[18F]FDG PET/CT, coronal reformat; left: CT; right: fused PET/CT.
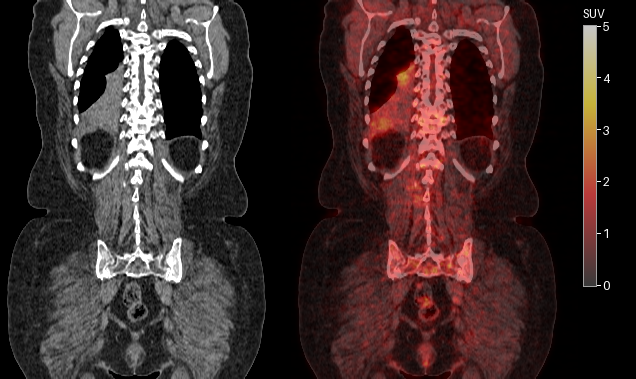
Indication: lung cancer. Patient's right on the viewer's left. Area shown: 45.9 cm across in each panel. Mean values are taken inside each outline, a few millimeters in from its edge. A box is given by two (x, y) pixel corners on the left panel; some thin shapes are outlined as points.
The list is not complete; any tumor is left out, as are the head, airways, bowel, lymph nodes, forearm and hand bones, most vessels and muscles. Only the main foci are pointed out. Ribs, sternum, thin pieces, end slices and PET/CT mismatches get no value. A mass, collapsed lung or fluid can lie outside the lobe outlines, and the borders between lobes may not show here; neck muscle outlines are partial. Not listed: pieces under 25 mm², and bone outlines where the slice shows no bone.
The plane lies in the back part of the trunk.
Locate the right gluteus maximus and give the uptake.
At (44, 250)-(100, 378); SUVmean 0.6.
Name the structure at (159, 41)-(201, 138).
Left lower lobe, SUVmean 0.5.
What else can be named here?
Sacrum: (107, 248)-(168, 279); SUVmean 1.7
Right deep back muscles: (96, 169)-(133, 250) and (121, 0)-(139, 29); SUVmean 0.9
Right ribs: outline (112, 19) (121, 19) (122, 22) (109, 23) (108, 25) (101, 27) (99, 31) (96, 31) (100, 27) (100, 24) (104, 23) (105, 21) (111, 21) and (119, 30)-(125, 38) and (86, 41)-(94, 50) and (123, 43)-(127, 50) and (123, 54)-(128, 65) and (81, 56)-(86, 63) and (77, 68)-(82, 76) and (125, 68)-(129, 76) and (74, 81)-(78, 89) and (123, 83)-(128, 91) and (74, 96)-(77, 104) and (122, 98)-(127, 106) and (74, 114)-(78, 123) and (120, 114)-(126, 121) and (119, 131)-(124, 138) and (72, 139)-(76, 147) and outline (115, 158) (118, 158) (117, 162) (113, 165) (113, 168) (109, 172) (105, 173) (102, 177) (93, 177) (93, 174) (95, 173) (105, 173) (112, 164) (113, 159) and (78, 163)-(83, 170)
Right scapula: outline (66, 0) (70, 0) (72, 8) (79, 13) (100, 13) (96, 16) (86, 16) (85, 14) (78, 21) (77, 35) (72, 41) (70, 51) (72, 69) (70, 76) (68, 74) (68, 58) (71, 38) (76, 29) (77, 19)
Left ilium: (165, 238)-(180, 280); SUVmean 1.7
Right lower lobe: outline (121, 56) (118, 65) (104, 75) (100, 91) (92, 101) (92, 104) (82, 112) (79, 112) (78, 99) (81, 91) (79, 86) (81, 85) (84, 71) (92, 73) (95, 69) (99, 71) (101, 68) (113, 66); SUVmean 0.5
Right ilium: (96, 240)-(112, 279); SUVmean 1.6
Left gluteus medius: (181, 238)-(195, 269); SUVmean 0.6
Right upper lobe: (85, 30)-(121, 72); SUVmean 0.4
Vertebrae (parts of 17 levels): (140, 0)-(144, 3) and (141, 9)-(145, 18) and (125, 19)-(128, 23) and (137, 21)-(146, 31) and (125, 30)-(149, 44) and (153, 30)-(160, 38) and (126, 43)-(158, 57) and (127, 58)-(138, 70) and (144, 58)-(155, 70) and (129, 69)-(138, 83) and (144, 69)-(153, 83) and (128, 84)-(138, 100) and (144, 84)-(154, 100) and (125, 101)-(155, 117) and (126, 118)-(156, 134) and (125, 131)-(132, 138) and (151, 131)-(157, 138) and (129, 135)-(150, 149) and (126, 144)-(131, 153) and (149, 148)-(152, 155) and (129, 152)-(148, 168) and (125, 163)-(127, 168) and (149, 163)-(152, 170) and (131, 171)-(141, 183) and (132, 188)-(138, 200) and (133, 206)-(138, 219) and (135, 220)-(138, 232) and (136, 235)-(138, 243); SUVmean 1.5
Right gluteus medius: (89, 244)-(95, 262)
Left deep back muscles: (140, 143)-(177, 249) and (145, 0)-(162, 31); SUVmean 0.8
Liver: (81, 107)-(105, 134); SUVmean 1.8
Left gluteus maximus: (168, 255)-(227, 378); SUVmean 0.6
Left ribs: (161, 30)-(190, 40) and (158, 41)-(164, 50) and (187, 47)-(195, 53) and (154, 56)-(159, 63) and (194, 60)-(200, 67) and (153, 69)-(158, 76) and (199, 75)-(203, 85) and (153, 84)-(158, 91) and (202, 96)-(205, 104) and (155, 99)-(161, 108) and (156, 114)-(162, 121) and (201, 116)-(205, 125) and (159, 131)-(164, 138) and (202, 141)-(207, 149) and outline (162, 159) (166, 161) (168, 166) (175, 173) (180, 174) (182, 179) (177, 179) (176, 177) (173, 177) (172, 174) (162, 164) and (194, 165)-(200, 172)
Left scapula: outline (215, 6) (216, 12) (207, 26) (207, 38) (212, 58) (212, 74) (208, 76) (211, 62) (205, 38) (206, 30) (201, 23) (197, 25) (192, 22) (191, 19) (194, 19) (197, 23) (208, 21) (213, 16) and (185, 21)-(189, 22)